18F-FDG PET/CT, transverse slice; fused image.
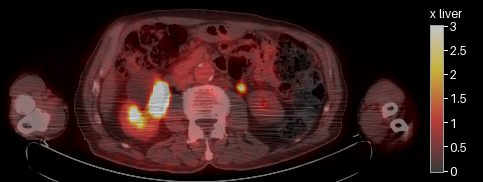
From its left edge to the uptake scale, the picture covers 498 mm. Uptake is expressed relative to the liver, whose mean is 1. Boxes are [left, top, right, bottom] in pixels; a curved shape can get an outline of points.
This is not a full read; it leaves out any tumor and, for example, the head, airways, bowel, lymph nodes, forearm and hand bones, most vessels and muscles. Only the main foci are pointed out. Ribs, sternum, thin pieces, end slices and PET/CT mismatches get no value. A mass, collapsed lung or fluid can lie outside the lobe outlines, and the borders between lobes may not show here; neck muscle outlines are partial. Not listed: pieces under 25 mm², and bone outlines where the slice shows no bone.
Abdominal level.
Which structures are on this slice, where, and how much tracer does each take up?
[{"structure": "left kidney", "location": "[247, 91, 283, 122]"}, {"structure": "right kidney", "location": "[121, 91, 160, 138]"}, {"structure": "liver", "location": "[100, 68, 116, 117]"}, {"structure": "stomach with its contents", "location": "[194, 24, 224, 41]", "uptake": "about 0.4 x liver"}, {"structure": "aorta", "location": "[194, 63, 214, 82]", "uptake": "about 0.9 x liver"}, {"structure": "IVC", "location": "[176, 75, 192, 87]"}, {"structure": "left paraspinal muscles", "location": "[214, 134, 264, 163]", "uptake": "about 0.3 x liver"}, {"structure": "right paraspinal muscles", "location": "[150, 141, 203, 164]", "uptake": "about 0.4 x liver"}, {"structure": "left psoas muscle", "location": "[230, 93, 246, 126]", "uptake": "about 0.2 x liver"}, {"structure": "right psoas muscle", "location": "[163, 95, 181, 131]", "uptake": "about 0.6 x liver"}, {"structure": "vertebrae (parts of two levels)", "location": "[183, 86, 228, 142] and [211, 129, 219, 137] and [194, 130, 202, 139] and [206, 148, 211, 159]", "uptake": "about 0.7 x liver"}, {"structure": "right ribs", "location": "[93, 83, 98, 94] and [96, 115, 99, 122] and [122, 143, 128, 147]"}]
Increased uptake in or close to the left kidney lies at [238, 84, 243, 91]; peak above the display maximum of 3 x liver. Increased uptake in or close to the right kidney lies at [129, 107, 144, 126] and [148, 81, 169, 117]; highest among them: peak above the display maximum of 3 x liver.